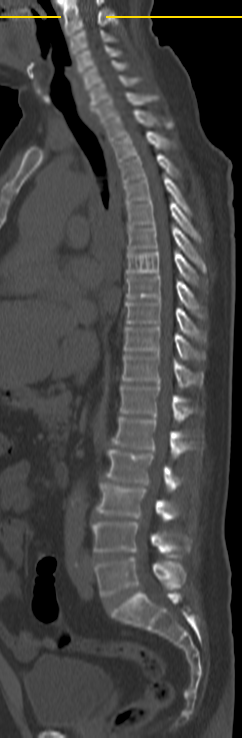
The yellow line on this side view shows where the following axial slice lies.
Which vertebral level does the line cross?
The slice is at C2.
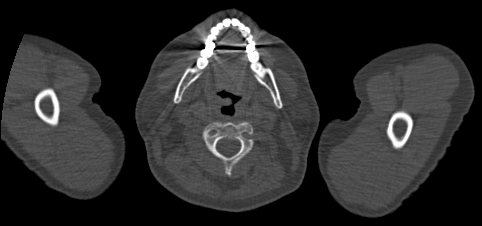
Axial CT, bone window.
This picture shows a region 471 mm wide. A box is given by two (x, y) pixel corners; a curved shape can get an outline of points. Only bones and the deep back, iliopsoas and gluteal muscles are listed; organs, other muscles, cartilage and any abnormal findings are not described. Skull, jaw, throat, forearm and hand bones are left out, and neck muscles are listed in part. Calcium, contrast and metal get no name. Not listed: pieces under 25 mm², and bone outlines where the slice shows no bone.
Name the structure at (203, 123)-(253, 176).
C2.
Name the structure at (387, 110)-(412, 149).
Left humerus.
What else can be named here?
Right humerus: (35, 88)-(59, 127)